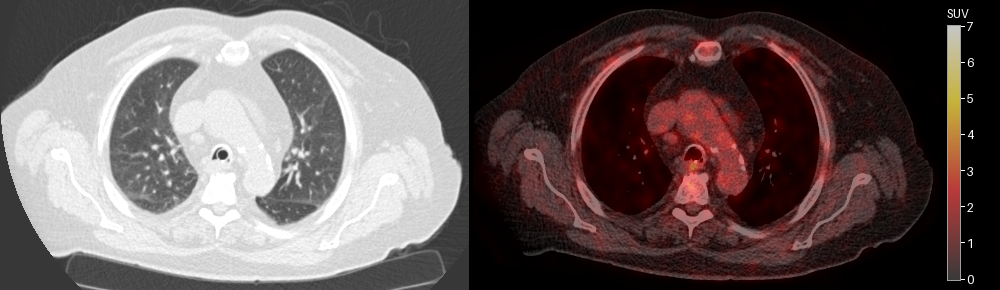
FDG PET/CT, axial slice (lung window); CT on the left, PET fused with CT on the right.
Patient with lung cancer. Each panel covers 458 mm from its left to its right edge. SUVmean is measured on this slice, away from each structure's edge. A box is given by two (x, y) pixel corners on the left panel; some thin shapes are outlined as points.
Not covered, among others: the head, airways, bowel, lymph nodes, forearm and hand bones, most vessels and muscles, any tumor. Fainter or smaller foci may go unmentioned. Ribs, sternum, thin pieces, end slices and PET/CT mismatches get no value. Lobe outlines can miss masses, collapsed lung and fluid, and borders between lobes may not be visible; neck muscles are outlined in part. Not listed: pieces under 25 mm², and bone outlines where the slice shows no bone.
Chest.
On this slice:
Lower lobe of the left lung: (255, 195)-(319, 225); mean SUV 0.5
Lower lobe of the right lung: (131, 198)-(166, 213)
Upper lobe of the left lung: (261, 49)-(345, 205); mean SUV 0.6
Upper lobe of the right lung: (109, 58)-(197, 210); mean SUV 0.6
Aorta: (208, 92)-(274, 194); mean SUV 1.8
Left paraspinal muscles: (223, 223)-(262, 246); mean SUV 0.6
Right paraspinal muscles: (174, 220)-(213, 245); mean SUV 0.7
Left scapula: outline (388, 173) (396, 175) (396, 181) (384, 185) (372, 207) (342, 229) (337, 245) (321, 248) (322, 242) (332, 240) (344, 223) (369, 207) (381, 177)
Right scapula: outline (54, 149) (67, 152) (77, 184) (92, 197) (110, 221) (122, 227) (121, 231) (101, 225) (98, 208) (74, 185) (68, 165) (53, 157) (51, 152)
Sternum: (222, 41)-(248, 61)
Vertebra: (203, 174)-(234, 203) and outline (200, 211) (210, 212) (215, 217) (223, 217) (226, 214) (237, 212) (239, 217) (224, 223) (217, 234) (214, 224) (201, 216); mean SUV 2.1
Right ribs: outline (164, 47) (168, 48) (144, 65) (126, 84) (111, 115) (102, 148) (98, 149) (104, 110) (118, 84) (141, 61) and outline (106, 180) (125, 201) (126, 208) (133, 216) (123, 213) (115, 205) (104, 185)
Left ribs: outline (297, 44) (322, 61) (339, 84) (350, 110) (356, 137) (354, 156) (346, 133) (345, 117) (328, 77) and outline (348, 178) (347, 191) (342, 200) (330, 216) (317, 222) (323, 216) (329, 201) and (256, 221)-(287, 236)